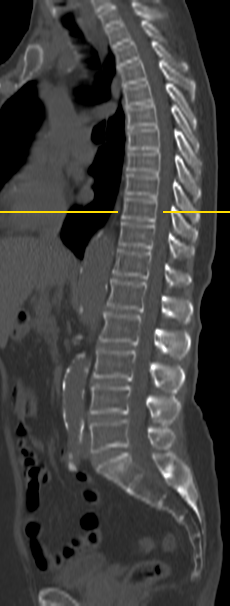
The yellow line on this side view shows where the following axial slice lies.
The slice is at T10.
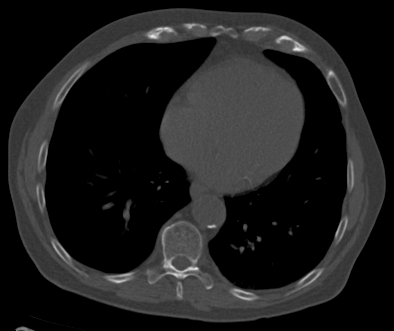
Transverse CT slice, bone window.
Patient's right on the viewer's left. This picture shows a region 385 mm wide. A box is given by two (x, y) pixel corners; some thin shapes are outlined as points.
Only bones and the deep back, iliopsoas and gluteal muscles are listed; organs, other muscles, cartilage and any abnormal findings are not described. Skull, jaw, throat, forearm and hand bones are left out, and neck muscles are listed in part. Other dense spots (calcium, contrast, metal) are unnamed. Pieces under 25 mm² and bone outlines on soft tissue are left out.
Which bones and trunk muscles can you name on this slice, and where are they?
On this slice:
Part of T9: (176, 281)-(181, 297)
T10 vertebra: (147, 221)-(212, 288)
Left 6th rib: (327, 70)-(346, 106)
Left 7th rib: (347, 161)-(352, 192)
Left 8th rib: (335, 218)-(346, 243)
Left 9th rib: (285, 269)-(321, 295)
Left 10th rib: (228, 287)-(257, 300)
Right 6th rib: (53, 65)-(84, 109)
Right 7th rib: (38, 142)-(46, 172)
Right 8th rib: (36, 185)-(44, 212)
Right 9th rib: (51, 239)-(87, 277)
Right 10th rib: (105, 272)-(135, 281)
Sternum: (211, 26)-(235, 36)
Left deep back muscles: (184, 279)-(231, 308)
Right deep back muscles: (127, 279)-(174, 298)